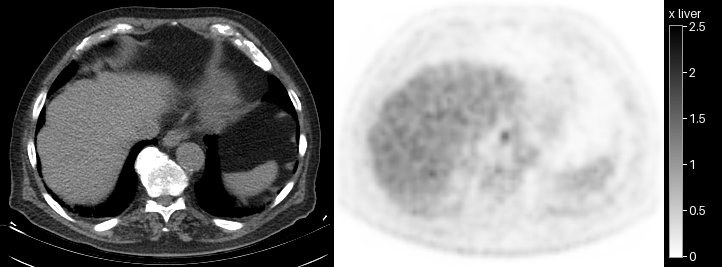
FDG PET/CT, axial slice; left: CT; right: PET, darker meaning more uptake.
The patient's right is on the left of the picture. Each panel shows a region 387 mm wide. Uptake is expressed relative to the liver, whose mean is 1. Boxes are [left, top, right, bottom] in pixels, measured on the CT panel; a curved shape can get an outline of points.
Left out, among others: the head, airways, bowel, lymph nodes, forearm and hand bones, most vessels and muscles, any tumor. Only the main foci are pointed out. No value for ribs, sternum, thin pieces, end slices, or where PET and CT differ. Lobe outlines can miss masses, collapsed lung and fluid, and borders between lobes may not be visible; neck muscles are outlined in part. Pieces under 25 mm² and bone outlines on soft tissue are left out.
Level of the lung bases and upper abdomen.
| Structure | Location | Uptake |
|---|---|---|
| liver | [38, 72, 166, 200] | mean uptake on this slice 1.0 times the whole liver's mean |
| left lower lobe | outline 213,135 219,137 215,151 221,185 236,204 261,208 251,215 221,217 206,211 198,202 195,184 202,179 206,170 209,148 204,139 and [297, 126, 298, 136] and [290, 112, 296, 116] | mean uptake 0.3 times the liver's |
| right lower lobe | outline 152,140 155,143 144,144 134,159 133,168 137,175 134,194 117,215 94,218 79,215 72,209 75,205 94,207 109,198 115,192 131,149 142,141 148,143 and [37, 111, 43, 130] and [47, 189, 57, 200] | - |
| right middle lobe | outline 74,62 77,67 68,79 59,87 49,92 53,82 61,72 | - |
| left upper lobe | [263, 76, 293, 111] | - |
| spleen | [225, 161, 276, 194] | mean uptake 0.7 times the liver's |
| myocardium | [198, 82, 241, 129] | - |
| right ventricle | [177, 70, 226, 98] | - |
| aorta | [176, 143, 205, 170] | mean uptake 0.7 times the liver's |
| inferior vena cava | [133, 120, 158, 139] | mean uptake 0.7 times the liver's |
| left deep back muscles | [171, 212, 209, 236] | mean uptake 0.2 times the liver's |
| right deep back muscles | [117, 214, 160, 239] | mean uptake 0.3 times the liver's |
| vertebra | [138, 151, 184, 196] and [146, 201, 184, 220] | mean uptake 0.6 times the liver's |
| right ribs | [33, 93, 45, 117] and [28, 142, 35, 167] and [44, 195, 71, 220] and [94, 219, 117, 230] | - |
| left ribs | [261, 61, 270, 70] and [289, 90, 300, 110] and [299, 135, 305, 155] and [274, 183, 292, 205] and [214, 220, 241, 229] | - |